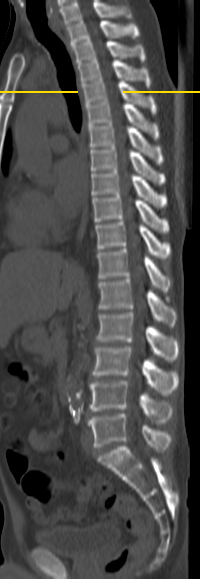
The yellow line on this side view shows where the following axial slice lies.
Level: T5.
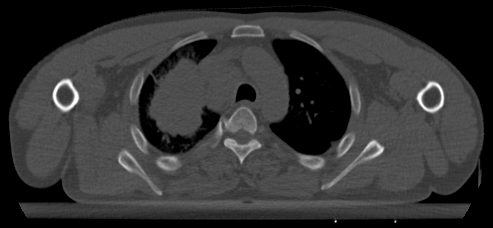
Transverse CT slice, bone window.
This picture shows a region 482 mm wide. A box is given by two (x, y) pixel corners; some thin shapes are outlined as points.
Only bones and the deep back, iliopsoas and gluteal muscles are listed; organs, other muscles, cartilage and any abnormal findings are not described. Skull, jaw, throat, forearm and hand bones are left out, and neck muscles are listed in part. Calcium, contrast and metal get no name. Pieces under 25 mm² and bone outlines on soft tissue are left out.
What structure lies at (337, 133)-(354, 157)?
Left 4th rib.
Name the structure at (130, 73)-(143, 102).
Right 3rd rib.
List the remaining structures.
T5 vertebra: (226, 107)-(256, 134) and (224, 138)-(262, 162)
Right 4th rib: (132, 127)-(148, 152)
Right 5th rib: (156, 157)-(180, 169)
Right scapula: outline (124, 149) (133, 156) (160, 194) (155, 193) (144, 180) (127, 171) (119, 163) (119, 153)
Left deep back muscles: (247, 152)-(282, 180)
Left 5th rib: (298, 153)-(323, 168)
Left scapula: outline (373, 139) (383, 147) (377, 157) (358, 164) (330, 187) (322, 187) (339, 175)
Right humerus: (52, 78)-(78, 112)
Right 6th rib: (209, 130)-(224, 146)
Right 2nd rib: (172, 32)-(205, 49)
Sternum: (232, 24)-(263, 36)
Left 3rd rib: (349, 86)-(360, 114)
Left humerus: (416, 81)-(444, 113)
Left 2nd rib: (290, 32)-(322, 51)
Right deep back muscles: (201, 150)-(237, 180)